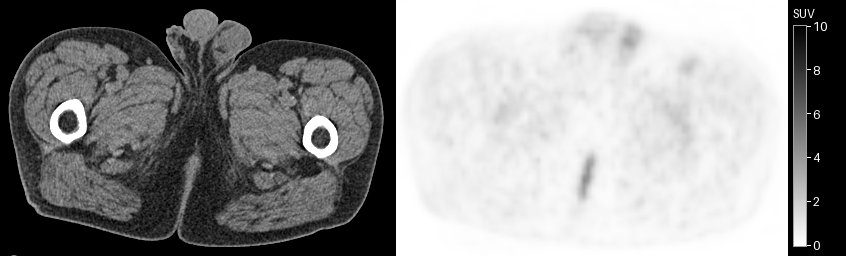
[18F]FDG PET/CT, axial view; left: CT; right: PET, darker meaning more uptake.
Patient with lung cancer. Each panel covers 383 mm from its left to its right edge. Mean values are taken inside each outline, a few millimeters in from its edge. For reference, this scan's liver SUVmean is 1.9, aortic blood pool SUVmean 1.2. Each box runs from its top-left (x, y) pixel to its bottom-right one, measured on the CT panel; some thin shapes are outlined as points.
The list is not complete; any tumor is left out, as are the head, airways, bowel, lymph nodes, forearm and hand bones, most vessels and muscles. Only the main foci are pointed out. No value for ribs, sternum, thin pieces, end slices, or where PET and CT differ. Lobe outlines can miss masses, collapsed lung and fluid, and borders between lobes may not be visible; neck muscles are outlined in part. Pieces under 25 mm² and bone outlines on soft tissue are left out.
Upper thighs.
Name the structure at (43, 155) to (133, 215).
Right gluteus maximus, SUVmean 0.6.
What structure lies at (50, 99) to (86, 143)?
Right femur, SUVmean 0.6.
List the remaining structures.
Left femur: (303, 115) to (337, 157); SUVmean 0.7
Left gluteus maximus: (225, 173) to (336, 227); SUVmean 0.5
Focal uptake in the region below the hip bones, near the midline, at (187, 173) to (192, 183): peak SUV 4.4 in this picture.